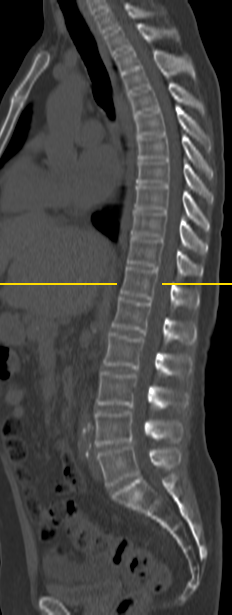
Sagittal CT along the spine; the yellow line, broken over the vertebra, marks the level of the next picture.
The line runs through the body of T12.
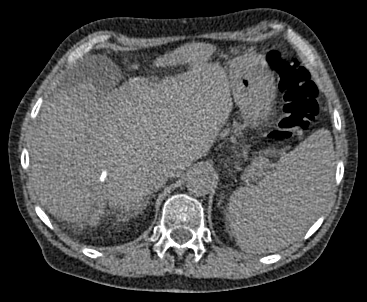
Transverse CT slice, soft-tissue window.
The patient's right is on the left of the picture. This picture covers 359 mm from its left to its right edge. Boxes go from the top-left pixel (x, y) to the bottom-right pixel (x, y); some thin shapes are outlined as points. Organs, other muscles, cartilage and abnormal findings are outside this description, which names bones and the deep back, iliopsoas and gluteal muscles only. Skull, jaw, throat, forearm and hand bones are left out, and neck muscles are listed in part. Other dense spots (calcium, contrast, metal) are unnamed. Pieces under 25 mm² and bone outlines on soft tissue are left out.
Anatomy:
- T12 vertebra: (154, 194) to (204, 260)
- Left 8th rib: (334, 110) to (339, 129)
- Left 9th rib: (337, 161) to (342, 181)
- Left 10th rib: (306, 218) to (322, 237)
- Left 11th rib: (262, 255) to (279, 263)
- Left 12th rib: (203, 229) to (210, 240)
- Right 8th rib: (31, 98) to (41, 117)
- Right 9th rib: (22, 148) to (27, 167)
- Right 10th rib: (35, 207) to (51, 227)
- Right 11th rib: (82, 248) to (99, 257)
- Right 12th rib: (152, 227) to (159, 239)
- Left deep back muscles: (185, 251) to (253, 277)
- Right deep back muscles: (106, 250) to (173, 274)